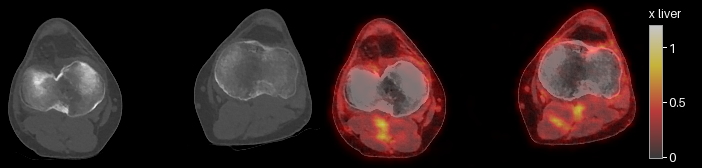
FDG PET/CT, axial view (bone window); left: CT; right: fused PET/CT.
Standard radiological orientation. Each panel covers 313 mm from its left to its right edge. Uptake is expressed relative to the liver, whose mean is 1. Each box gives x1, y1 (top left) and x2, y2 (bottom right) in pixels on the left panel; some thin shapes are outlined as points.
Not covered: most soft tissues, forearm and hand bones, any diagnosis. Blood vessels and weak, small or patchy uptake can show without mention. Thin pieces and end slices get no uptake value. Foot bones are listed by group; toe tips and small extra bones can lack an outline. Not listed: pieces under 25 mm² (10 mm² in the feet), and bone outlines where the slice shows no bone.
At or near the knees.
Left tibia, x1=215 y1=40 x2=297 y2=99, mean uptake 0.1 times the liver's. The right tibia is at x1=22 y1=58 x2=104 y2=116, mean uptake 0.1 times the liver's.